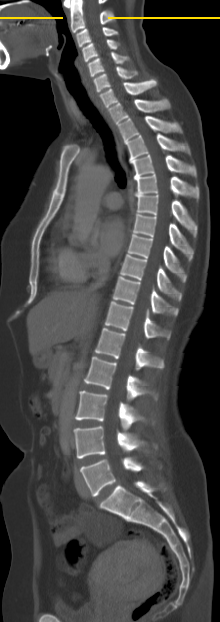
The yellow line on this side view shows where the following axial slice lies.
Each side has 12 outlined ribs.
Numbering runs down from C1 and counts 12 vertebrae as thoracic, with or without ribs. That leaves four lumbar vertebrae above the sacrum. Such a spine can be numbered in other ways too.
The line runs through the body of C2.
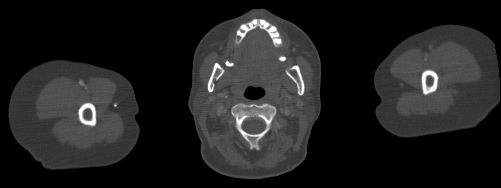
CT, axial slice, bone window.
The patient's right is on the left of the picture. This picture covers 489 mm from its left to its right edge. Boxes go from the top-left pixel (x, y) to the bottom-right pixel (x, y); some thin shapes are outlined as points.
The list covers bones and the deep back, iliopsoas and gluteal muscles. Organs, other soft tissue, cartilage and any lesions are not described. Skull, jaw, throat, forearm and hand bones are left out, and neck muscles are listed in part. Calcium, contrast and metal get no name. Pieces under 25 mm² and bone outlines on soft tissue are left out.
C2 vertebra: (232, 104) to (276, 150). Left humerus: (421, 69) to (438, 95). Right humerus: (78, 102) to (96, 127).